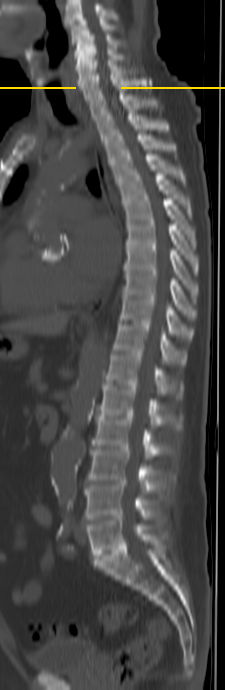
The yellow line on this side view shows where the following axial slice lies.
The line crosses the C7 vertebral body.
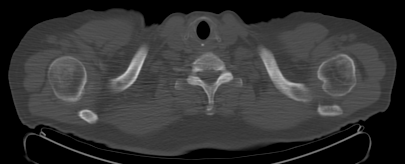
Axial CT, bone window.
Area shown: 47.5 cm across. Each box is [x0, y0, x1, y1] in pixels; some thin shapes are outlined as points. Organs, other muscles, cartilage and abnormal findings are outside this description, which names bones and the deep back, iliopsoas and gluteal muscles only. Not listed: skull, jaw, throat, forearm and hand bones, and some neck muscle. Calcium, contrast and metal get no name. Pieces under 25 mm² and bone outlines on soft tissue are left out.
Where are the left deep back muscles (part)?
At [217, 86, 237, 111].
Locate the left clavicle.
Outline 261,49 271,55 286,80 296,84 312,84 312,97 303,100 284,93 269,74.
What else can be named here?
C7 vertebra: [175, 53, 236, 72] and outline 220,76 229,76 230,79 218,85 213,94 210,113 208,113 209,100 204,89 200,85 189,83 187,79 199,79 210,85
Right scapula: [77, 108, 96, 122] and [84, 82, 100, 93]
Left humerus: [317, 54, 355, 96]
Part of T1: [221, 73, 241, 86] and [175, 79, 184, 89] and [189, 76, 198, 79]
Right clavicle: outline 141,48 145,50 145,56 135,79 118,91 106,87 104,84 107,80 126,71
Right humerus: [49, 56, 88, 101]
Left scapula: [319, 104, 341, 114]
Right deep back muscles (part): [176, 87, 203, 109]